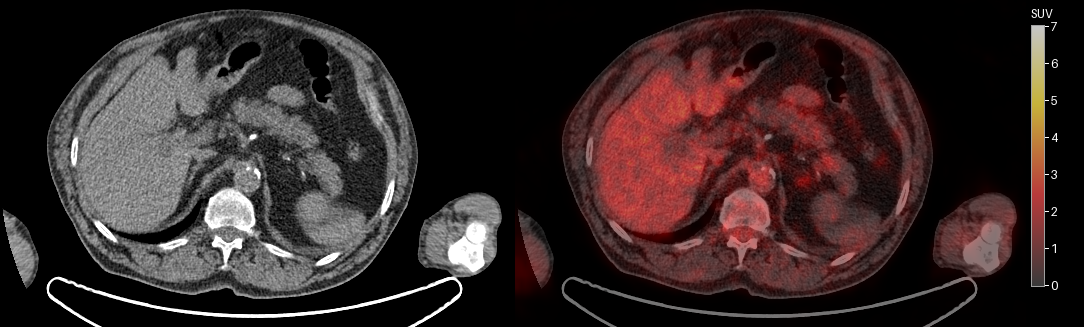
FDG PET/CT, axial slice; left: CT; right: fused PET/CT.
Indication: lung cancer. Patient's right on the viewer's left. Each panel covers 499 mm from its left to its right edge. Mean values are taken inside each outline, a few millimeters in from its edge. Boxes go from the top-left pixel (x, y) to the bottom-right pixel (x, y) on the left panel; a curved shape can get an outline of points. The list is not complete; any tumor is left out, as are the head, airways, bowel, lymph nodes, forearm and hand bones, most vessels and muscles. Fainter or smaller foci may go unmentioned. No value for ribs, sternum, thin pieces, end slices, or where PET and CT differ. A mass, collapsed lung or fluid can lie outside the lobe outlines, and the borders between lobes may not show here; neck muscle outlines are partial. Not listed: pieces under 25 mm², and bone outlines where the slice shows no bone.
Level of the lung bases and upper abdomen.
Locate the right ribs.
At (72, 138) to (77, 163) and (94, 221) to (116, 240) and (158, 239) to (187, 248).
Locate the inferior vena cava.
At (194, 149) to (214, 160).
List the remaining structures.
Stomach: (203, 39) to (263, 94); SUVmean about 1.0
Left deep back muscles: (232, 250) to (305, 286); SUVmean about 0.8
Pancreas: outline (241, 96) (248, 101) (259, 99) (261, 104) (277, 105) (284, 115) (296, 115) (307, 122) (317, 136) (314, 149) (325, 153) (339, 167) (337, 175) (342, 181) (339, 194) (332, 195) (324, 189) (317, 176) (309, 171) (307, 149) (274, 134) (268, 126) (238, 121) (232, 104); SUVmean about 1.2
Right deep back muscles: (140, 247) to (219, 278); SUVmean about 0.7
Vertebra: (204, 190) to (254, 231) and outline (215, 238) (222, 239) (224, 242) (231, 242) (235, 239) (240, 241) (240, 248) (232, 248) (228, 253) (225, 268) (221, 268) (224, 265) (223, 250) (212, 244); SUVmean about 1.4
Left ribs: (381, 179) to (393, 214) and (264, 244) to (291, 255) and (317, 252) to (339, 265)
Right lower lobe: outline (195, 207) (197, 211) (193, 220) (177, 234) (163, 240) (144, 240) (179, 224) (194, 211)
Liver: (80, 48) to (211, 232); SUVmean about 2.0
Spleen: (298, 192) to (365, 244)
Aorta: (234, 161) to (259, 191); SUVmean about 2.0
Right adrenal gland: (186, 162) to (203, 186)
Portal and splenic vein: (171, 127) to (187, 138) and (300, 159) to (307, 169)